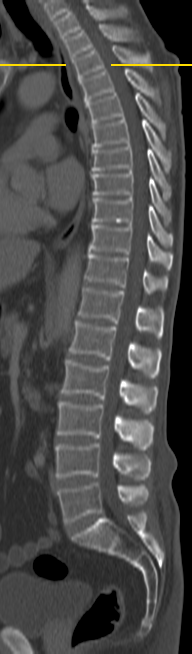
Sagittal CT along the spine; the yellow line, broken over the vertebra, marks the level of the next picture.
The line runs through the body of T3.
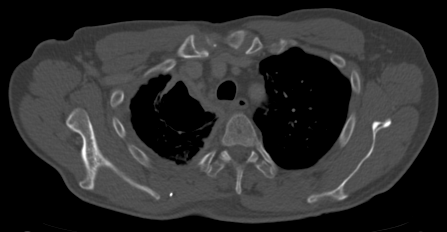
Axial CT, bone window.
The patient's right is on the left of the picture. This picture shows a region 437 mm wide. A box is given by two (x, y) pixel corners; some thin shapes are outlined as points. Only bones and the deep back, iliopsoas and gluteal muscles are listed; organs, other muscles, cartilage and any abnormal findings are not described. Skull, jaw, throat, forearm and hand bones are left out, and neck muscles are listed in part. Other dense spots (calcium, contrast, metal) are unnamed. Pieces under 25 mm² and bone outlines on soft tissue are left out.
Anatomy:
- T3 vertebra: (222, 114)-(257, 146) and (236, 166)-(243, 193)
- Part of T4: (256, 161)-(273, 177) and (207, 161)-(223, 176) and (219, 150)-(230, 160) and (247, 152)-(257, 162)
- Left 1st rib: (271, 38)-(297, 53)
- Left 2nd rib: (330, 55)-(344, 66)
- Left 3rd rib: (351, 72)-(360, 93)
- Left 4th rib: (339, 115)-(354, 146) and (256, 141)-(275, 170)
- Right 1st rib: (145, 60)-(175, 76)
- Right 2nd rib: (111, 90)-(123, 106)
- Right 3rd rib: (113, 118)-(124, 137)
- Right 4th rib: (128, 146)-(150, 166) and (198, 150)-(215, 169)
- Sternum: (228, 31)-(248, 47) and (206, 38)-(211, 44)
- Left clavicle: (246, 37)-(262, 53)
- Right clavicle: (176, 35)-(207, 57)
- Left scapula: outline (386, 119) (390, 120) (390, 124) (376, 133) (372, 152) (345, 184) (346, 196) (342, 199) (325, 196) (316, 202) (308, 201) (310, 195) (337, 187) (356, 168) (371, 147) (372, 123)
- Right scapula: outline (76, 108) (86, 112) (102, 153) (131, 179) (156, 193) (157, 198) (106, 168) (98, 172) (92, 189) (80, 185) (85, 176) (80, 156) (82, 139) (66, 124) (69, 114)
- Left deep back muscles: (244, 169)-(272, 193)
- Right deep back muscles: (201, 169)-(233, 191)